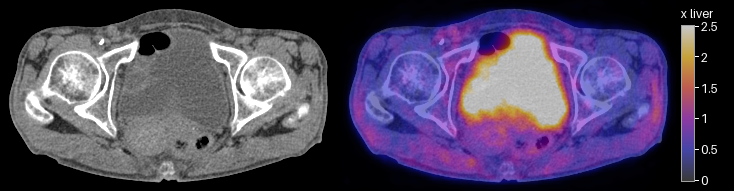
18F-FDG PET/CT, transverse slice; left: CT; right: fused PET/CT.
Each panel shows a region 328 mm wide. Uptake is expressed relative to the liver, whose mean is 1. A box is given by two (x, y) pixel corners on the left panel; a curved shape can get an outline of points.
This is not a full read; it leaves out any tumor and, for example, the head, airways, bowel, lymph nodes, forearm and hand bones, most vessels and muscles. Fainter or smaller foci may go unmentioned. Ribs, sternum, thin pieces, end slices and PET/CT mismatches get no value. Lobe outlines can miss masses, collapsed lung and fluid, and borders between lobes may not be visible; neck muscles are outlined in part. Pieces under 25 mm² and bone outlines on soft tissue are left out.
The slice passes through the pelvis.
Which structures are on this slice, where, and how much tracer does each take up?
Anatomy and uptake:
- Bladder: (121, 42)-(226, 123); peak above the display maximum of 2.5 x liver
- Left femoral artery: (244, 35)-(251, 44)
- Right femoral artery: (94, 35)-(103, 44)
- Left femoral vein: (236, 37)-(243, 43)
- Left gluteus maximus: outline (304, 123) (314, 123) (316, 131) (308, 144) (299, 150) (219, 170) (193, 170) (195, 163) (221, 149) (249, 138) (285, 134); about 0.8 x liver
- Right gluteus maximus: (24, 123)-(140, 171); about 0.9 x liver
- Left iliopsoas muscle: (255, 37)-(285, 53); about 0.5 x liver
- Right iliopsoas muscle: (67, 35)-(92, 48); about 0.5 x liver
- Left pelvic bone around the acetabulum: outline (209, 42) (239, 49) (246, 55) (243, 63) (246, 65) (237, 74) (237, 84) (240, 80) (247, 94) (269, 105) (268, 110) (252, 117) (236, 133) (232, 133) (230, 127) (235, 116) (235, 100) (229, 71) (213, 57); about 0.7 x liver
- Right pelvic bone around the acetabulum: outline (135, 40) (139, 42) (136, 54) (131, 61) (120, 66) (114, 77) (109, 117) (116, 131) (110, 134) (92, 119) (76, 113) (75, 106) (102, 91) (106, 84) (106, 74) (97, 64) (98, 57); about 0.7 x liver
- Left femur: (240, 56)-(291, 106) and (289, 105)-(307, 121); about 0.5 x liver
- Right femur: (25, 50)-(101, 122); about 0.5 x liver